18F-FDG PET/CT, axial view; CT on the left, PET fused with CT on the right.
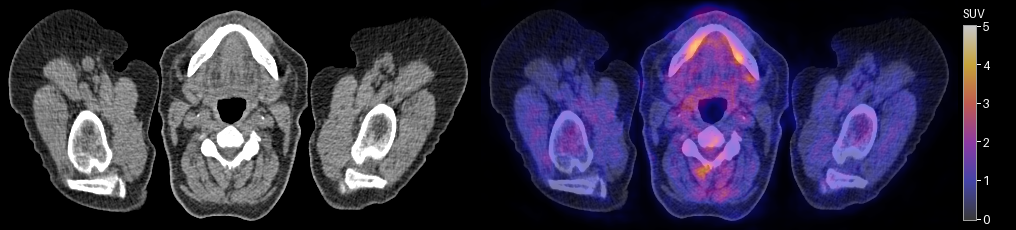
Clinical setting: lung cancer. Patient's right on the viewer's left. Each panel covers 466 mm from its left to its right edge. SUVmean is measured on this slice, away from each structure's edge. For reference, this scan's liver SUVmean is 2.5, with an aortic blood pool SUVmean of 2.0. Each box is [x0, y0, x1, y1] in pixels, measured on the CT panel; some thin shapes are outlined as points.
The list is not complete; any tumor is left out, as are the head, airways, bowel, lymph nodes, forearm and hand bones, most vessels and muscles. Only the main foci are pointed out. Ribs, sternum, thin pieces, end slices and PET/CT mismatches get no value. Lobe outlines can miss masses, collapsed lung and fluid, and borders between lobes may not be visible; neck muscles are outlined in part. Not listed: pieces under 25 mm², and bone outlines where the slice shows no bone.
Level of the middle cervical spine.
Anatomy and uptake:
Right clavicle: [117, 179, 124, 195]
Left humerus: [351, 104, 395, 165]; SUVmean 1.3
Right humerus: [68, 110, 111, 174]; SUVmean 1.3
Left scapula: [345, 169, 386, 188]; SUVmean 1.1
Right scapula: [68, 175, 116, 193]; SUVmean 0.8
Cervical vertebrae (parts of two levels): [217, 125, 242, 146] and outline 252,132 259,136 259,140 256,141 258,149 250,157 242,158 233,168 229,168 227,164 225,166 213,155 205,154 209,149 214,149 225,161 233,161 243,151 245,145 251,144 249,141 and [202, 139, 214, 152]; SUVmean 2.0
A focus of increased uptake lies at the level of the middle of the neck, over 4 cm in front of the spine, at [255, 54, 260, 60]; peak SUV 3.7 in this picture.